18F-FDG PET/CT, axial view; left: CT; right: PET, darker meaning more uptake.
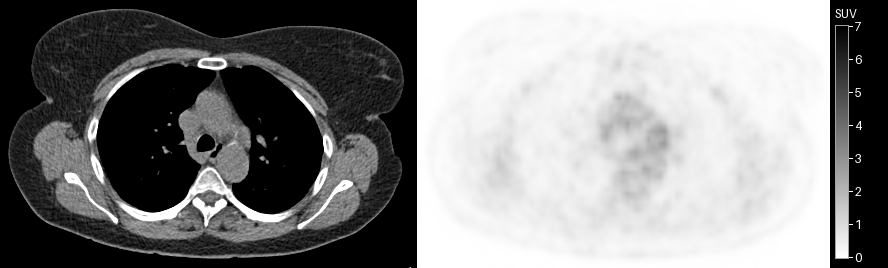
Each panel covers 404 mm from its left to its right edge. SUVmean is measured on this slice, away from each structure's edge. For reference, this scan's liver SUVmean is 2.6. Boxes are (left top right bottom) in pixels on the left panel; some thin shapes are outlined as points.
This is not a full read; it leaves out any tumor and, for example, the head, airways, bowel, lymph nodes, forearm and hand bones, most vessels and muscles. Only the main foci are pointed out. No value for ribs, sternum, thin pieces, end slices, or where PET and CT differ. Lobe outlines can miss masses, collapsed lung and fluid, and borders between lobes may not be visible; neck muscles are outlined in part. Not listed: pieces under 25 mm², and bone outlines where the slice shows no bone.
The slice passes through the chest.
The lower lobe of the left lung is at (233 176 307 212), mean SUV 0.5, well below the liver. The lower lobe of the right lung is at (141 197 181 210). Upper lobe of the left lung (222 67 323 186): mean SUV 0.5, well below the liver. Upper lobe of the right lung, (98 65 214 207), mean SUV 0.4, well below the liver. Aorta, (196 91 229 132) and (218 147 249 183), mean SUV 1.7, below the liver. Left paraspinal muscles, (211 211 247 232), mean SUV 0.7. Right paraspinal muscles (173 211 201 230): mean SUV 0.7. Left scapula at (299 180 351 227). The right scapula is at (65 172 116 221). Sternum: (198 57 225 69). Vertebrae (parts of two levels) (193 168 226 193) and (195 199 203 204) and (216 199 224 204) and (193 200 226 224): mean SUV 1.4. The right ribs are at (107 70 140 99) and (88 119 97 142) and (91 156 103 183) and outline 191,189 194,193 191,200 170,218 142,219 131,215 121,206 126,205 144,213 158,213 180,203. The left ribs are at (293 91 314 115) and (324 136 331 156) and (313 168 326 195) and outline 228,189 237,201 253,211 271,216 284,213 287,215 275,221 251,218 226,197.